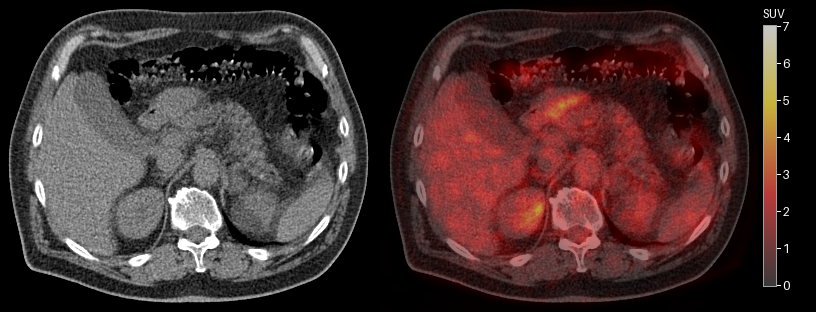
FDG PET/CT, axial view; left: CT; right: fused PET/CT.
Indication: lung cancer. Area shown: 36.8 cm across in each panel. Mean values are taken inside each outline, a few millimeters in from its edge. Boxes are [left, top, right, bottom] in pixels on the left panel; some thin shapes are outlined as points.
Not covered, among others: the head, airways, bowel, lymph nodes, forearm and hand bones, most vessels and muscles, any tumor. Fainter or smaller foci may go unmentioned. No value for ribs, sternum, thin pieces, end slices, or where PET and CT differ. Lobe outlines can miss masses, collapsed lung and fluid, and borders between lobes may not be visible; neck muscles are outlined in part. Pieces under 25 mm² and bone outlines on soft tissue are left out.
The slice passes through the abdomen.
| Structure | Location | Uptake |
|---|---|---|
| right adrenal gland | [154, 172, 171, 182] | - |
| gallbladder | [75, 73, 136, 151] | SUVmean about 1.2 |
| left kidney | [232, 190, 276, 229] | SUVmean about 2.2 |
| right kidney | [115, 187, 164, 239] | SUVmean about 2.3 |
| liver | [40, 75, 145, 254] | SUVmean about 1.9 |
| pancreas | outline 206,103 233,103 244,107 250,123 259,132 262,141 259,148 264,153 262,159 274,171 257,168 252,156 238,146 237,138 224,123 200,125 193,131 175,129 172,125 175,116 | SUVmean about 1.7 |
| spleen | [277, 176, 331, 240] | SUVmean about 1.6 |
| stomach | [155, 87, 204, 117] | SUVmean about 2.4; in or next to it: peak SUV 4.4 in this picture |
| aorta | [192, 158, 219, 185] | SUVmean about 2.1 |
| inferior vena cava | [157, 147, 182, 171] | SUVmean about 1.7 |
| portal and splenic vein | [161, 130, 188, 145] and [231, 141, 239, 152] | - |
| left deep back muscles | [206, 247, 254, 277] | SUVmean about 0.7 |
| right deep back muscles | [134, 249, 191, 282] | SUVmean about 0.7 |
| vertebrae (parts of two levels) | [170, 188, 221, 242] and [178, 238, 186, 245] and outline 206,241 213,243 215,241 217,245 203,252 201,263 205,270 198,271 195,255 178,246 186,243 200,245 | SUVmean about 1.6 |
| right ribs | [54, 67, 57, 77] and [34, 124, 42, 145] and [35, 180, 43, 203] and [64, 238, 96, 259] and [129, 255, 149, 265] | - |
| left ribs | [340, 116, 347, 135] and [340, 161, 347, 180] and [306, 215, 328, 242] and [248, 249, 270, 259] | - |
Increased uptake in or close to the right kidney lies at [154, 207, 160, 213]; peak SUV 4.5 in this picture.